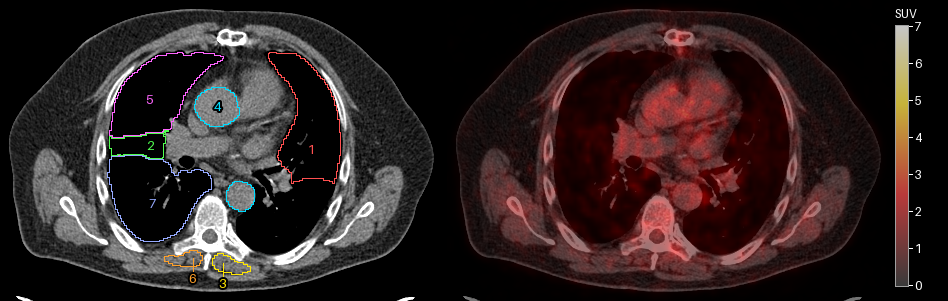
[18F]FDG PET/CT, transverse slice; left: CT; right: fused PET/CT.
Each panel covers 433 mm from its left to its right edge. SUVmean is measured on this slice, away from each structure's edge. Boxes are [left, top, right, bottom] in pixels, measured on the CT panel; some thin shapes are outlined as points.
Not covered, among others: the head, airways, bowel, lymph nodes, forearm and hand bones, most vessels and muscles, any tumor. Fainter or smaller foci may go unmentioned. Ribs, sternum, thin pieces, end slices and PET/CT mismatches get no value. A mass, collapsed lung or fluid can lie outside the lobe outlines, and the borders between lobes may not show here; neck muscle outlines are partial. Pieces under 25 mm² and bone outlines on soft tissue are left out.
The slice passes through the chest.
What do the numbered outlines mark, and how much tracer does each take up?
1: left upper lobe, SUVmean 0.7
2: right middle lobe
3: left deep back muscles, SUVmean 1.0
4: aorta, SUVmean 1.8
5: right upper lobe, SUVmean 0.5
6: right deep back muscles, SUVmean 1.0
7: right lower lobe, SUVmean 0.7
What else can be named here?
Left lower lobe: [237, 179, 334, 254]; SUVmean 0.7
Main pulmonary artery: [237, 69, 282, 115]; SUVmean 1.4
Pulmonary artery: [171, 136, 225, 157] and [278, 179, 290, 191]; SUVmean 1.4
Left scapula: [325, 202, 373, 243]
Right scapula: outline 62,197 68,197 72,201 82,226 92,235 105,240 106,243 100,242 84,231 76,218 61,206 60,199
Sternum: [217, 30, 246, 45]
Vertebrae (parts of two levels): outline 208,196 219,199 227,210 225,237 242,253 240,260 222,249 204,251 196,246 175,254 174,247 178,242 194,234 198,205 and [204, 253, 210, 268]; SUVmean 1.9
Right ribs: [106, 67, 133, 111] and [97, 136, 105, 164] and [97, 178, 106, 204] and outline 112,224 116,224 137,242 143,251 135,251 123,245 115,234
Left ribs: [323, 72, 345, 129] and [340, 156, 348, 183] and [326, 196, 340, 223] and [227, 225, 249, 255] and outline 311,239 314,240 310,248 296,260 288,263 274,263 272,256 291,252